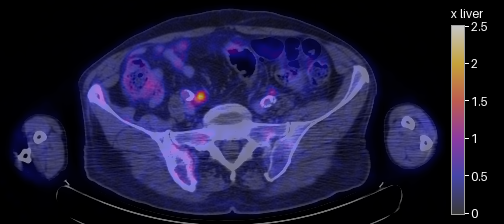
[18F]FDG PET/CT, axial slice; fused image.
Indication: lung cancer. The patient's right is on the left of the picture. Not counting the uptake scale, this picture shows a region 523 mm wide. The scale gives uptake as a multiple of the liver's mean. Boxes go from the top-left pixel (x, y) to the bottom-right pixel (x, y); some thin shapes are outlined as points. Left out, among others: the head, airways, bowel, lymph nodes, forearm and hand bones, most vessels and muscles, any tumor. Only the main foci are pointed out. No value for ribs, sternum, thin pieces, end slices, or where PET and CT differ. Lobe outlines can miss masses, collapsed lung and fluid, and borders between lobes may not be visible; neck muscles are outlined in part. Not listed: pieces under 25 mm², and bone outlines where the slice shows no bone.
Pelvis.
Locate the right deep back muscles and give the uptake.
At (198, 165) to (226, 191); mean uptake 0.2 times the liver's.
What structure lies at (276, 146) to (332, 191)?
Left gluteus maximus, mean uptake 0.2 times the liver's.
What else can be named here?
Right ilium: outline (94, 85) (99, 86) (105, 103) (122, 117) (153, 132) (168, 131) (170, 144) (184, 153) (189, 160) (190, 172) (195, 180) (193, 190) (184, 189) (174, 180) (158, 143) (149, 134) (90, 101) (88, 93); mean uptake 0.6 times the liver's
Left deep back muscles: (240, 165) to (262, 188); mean uptake 0.2 times the liver's
Right gluteus medius: outline (95, 107) (153, 142) (162, 157) (113, 145) (105, 136) (94, 113); mean uptake 0.3 times the liver's
Right iliac vein: (186, 103) to (194, 113)
Right gluteus maximus: (124, 154) to (177, 195); mean uptake 0.3 times the liver's
Left iliopsoas: outline (347, 77) (349, 84) (345, 95) (334, 106) (321, 113) (296, 119) (276, 106) (282, 95) (290, 96) (296, 109) (317, 100) (330, 99); mean uptake 0.3 times the liver's
Left iliac artery: (260, 96) to (275, 107)
Right iliac artery: (181, 90) to (193, 100)
Left iliac vein: (253, 103) to (266, 113)
Right iliacus: outline (112, 105) (130, 108) (136, 118) (153, 116) (169, 121) (170, 124) (165, 128) (156, 129) (129, 119) (116, 111); mean uptake 0.4 times the liver's
Vertebra: (204, 104) to (247, 120)
Right psoas: (168, 95) to (187, 119); mean uptake 0.3 times the liver's
Left ilium: outline (355, 66) (366, 71) (368, 81) (346, 103) (313, 124) (300, 138) (285, 170) (273, 180) (268, 180) (265, 173) (269, 168) (271, 151) (288, 133) (291, 122) (310, 121) (334, 108) (349, 90); mean uptake 0.5 times the liver's
Sacrum: outline (244, 119) (253, 123) (288, 124) (288, 130) (284, 135) (274, 135) (269, 139) (269, 148) (264, 155) (264, 146) (255, 147) (251, 157) (234, 170) (233, 181) (230, 178) (231, 171) (207, 150) (198, 150) (186, 143) (176, 144) (170, 137) (172, 132) (199, 130) (209, 124) (230, 125); mean uptake 0.5 times the liver's
Left gluteus medius: outline (362, 89) (366, 92) (365, 101) (341, 136) (306, 151) (297, 151) (314, 127) (339, 112); mean uptake 0.2 times the liver's